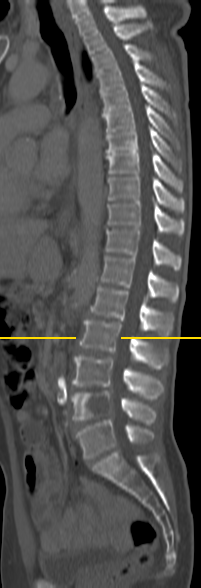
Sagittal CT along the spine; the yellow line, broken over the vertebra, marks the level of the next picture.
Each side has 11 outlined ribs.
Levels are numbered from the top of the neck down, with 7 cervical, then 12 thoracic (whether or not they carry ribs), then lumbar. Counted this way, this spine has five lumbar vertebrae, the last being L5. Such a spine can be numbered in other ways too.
The slice is at L2.
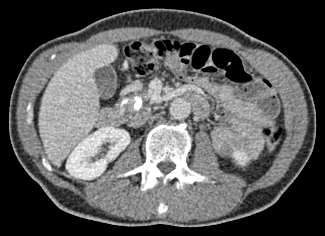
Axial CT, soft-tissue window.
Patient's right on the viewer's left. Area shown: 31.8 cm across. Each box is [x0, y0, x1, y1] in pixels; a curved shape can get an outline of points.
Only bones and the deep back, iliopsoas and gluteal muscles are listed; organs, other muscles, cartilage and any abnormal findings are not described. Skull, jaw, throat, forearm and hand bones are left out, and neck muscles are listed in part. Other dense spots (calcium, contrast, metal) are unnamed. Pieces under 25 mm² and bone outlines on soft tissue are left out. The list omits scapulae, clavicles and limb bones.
[{"structure": "part of L1", "location": "[159, 204, 166, 211] and [150, 177, 155, 185]"}, {"structure": "L2 vertebra", "location": "[121, 126, 204, 189]"}, {"structure": "right 10th rib", "location": "[27, 104, 31, 114]"}, {"structure": "right 11th rib", "location": "[43, 158, 49, 169]"}, {"structure": "left deep back muscles", "location": "[169, 182, 237, 218]"}, {"structure": "right deep back muscles", "location": "[89, 181, 157, 217]"}, {"structure": "left psoas", "location": "[192, 133, 217, 172]"}, {"structure": "right psoas", "location": "[117, 141, 140, 171]"}]